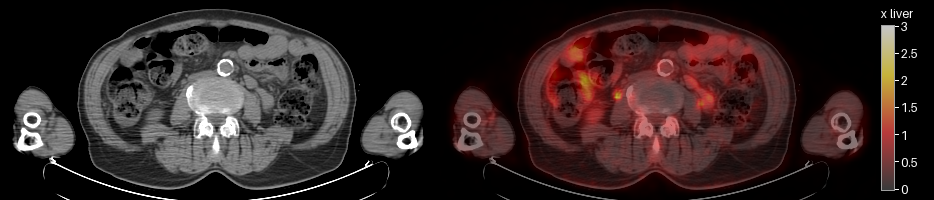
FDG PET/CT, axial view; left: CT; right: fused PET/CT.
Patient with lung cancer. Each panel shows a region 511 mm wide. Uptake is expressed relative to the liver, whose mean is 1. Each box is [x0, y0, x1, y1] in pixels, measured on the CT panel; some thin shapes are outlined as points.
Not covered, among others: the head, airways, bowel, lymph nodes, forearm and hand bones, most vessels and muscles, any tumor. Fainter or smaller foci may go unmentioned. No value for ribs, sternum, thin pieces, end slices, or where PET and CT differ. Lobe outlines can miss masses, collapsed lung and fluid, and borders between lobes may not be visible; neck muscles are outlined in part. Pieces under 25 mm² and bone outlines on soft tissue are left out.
Abdomen.
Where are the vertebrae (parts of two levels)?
At [194, 108, 211, 137] and [226, 117, 239, 135] and [202, 123, 212, 136] and [220, 124, 231, 136] and [214, 142, 218, 150].
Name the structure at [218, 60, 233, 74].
Aorta, mean uptake 0.7 times the liver's.
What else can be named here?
Right kidney: [150, 108, 162, 119]
Left psoas: [245, 93, 259, 122]; mean uptake 0.3 times the liver's
Right deep back muscles: [158, 135, 210, 171]; mean uptake 0.3 times the liver's
Inferior vena cava: [185, 70, 204, 82]
Right psoas: [171, 92, 188, 122]; mean uptake 0.5 times the liver's
Left deep back muscles: [223, 136, 273, 173]; mean uptake 0.3 times the liver's